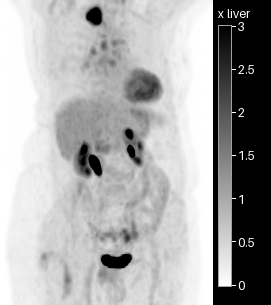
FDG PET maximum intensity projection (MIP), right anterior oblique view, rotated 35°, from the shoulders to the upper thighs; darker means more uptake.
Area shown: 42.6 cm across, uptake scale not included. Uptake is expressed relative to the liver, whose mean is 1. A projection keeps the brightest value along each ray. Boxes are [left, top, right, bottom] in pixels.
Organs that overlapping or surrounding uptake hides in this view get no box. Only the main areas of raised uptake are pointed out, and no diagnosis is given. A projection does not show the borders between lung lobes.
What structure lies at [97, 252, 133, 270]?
Urinary bladder, peak above 3 times the liver's mean, the top of the scale.
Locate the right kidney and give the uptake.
At [69, 140, 102, 183]; peak above 3 times the liver's mean, the top of the scale.
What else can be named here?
Liver: [52, 90, 155, 163]; projected value about 1.1 x the liver's mean
Left kidney: [117, 129, 146, 170]; peak above 3 times the liver's mean, the top of the scale
Heart: [96, 59, 163, 105]; peak uptake 2.5 times the liver's mean
There is a focus of increased uptake in the chest, right of the midline (peak above 3 times the liver's mean, the top of the scale), at [84, 4, 107, 28]. There is a focus of increased uptake in the chest, right of the midline (peak uptake 2.0 times the liver's mean), at [99, 39, 108, 50]. A focus of increased uptake lies in the chest, right of the midline, at [89, 47, 96, 55]; peak uptake 1.8 times the liver's mean.
Further increased uptake at [124, 234, 130, 243] (peak uptake 2.5 times the liver's mean) lies outside the named organs, though on this projection it may overlap them.